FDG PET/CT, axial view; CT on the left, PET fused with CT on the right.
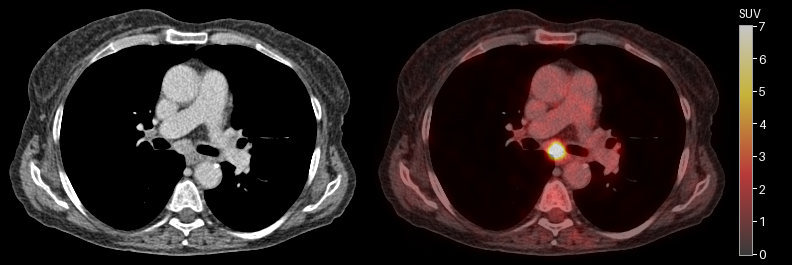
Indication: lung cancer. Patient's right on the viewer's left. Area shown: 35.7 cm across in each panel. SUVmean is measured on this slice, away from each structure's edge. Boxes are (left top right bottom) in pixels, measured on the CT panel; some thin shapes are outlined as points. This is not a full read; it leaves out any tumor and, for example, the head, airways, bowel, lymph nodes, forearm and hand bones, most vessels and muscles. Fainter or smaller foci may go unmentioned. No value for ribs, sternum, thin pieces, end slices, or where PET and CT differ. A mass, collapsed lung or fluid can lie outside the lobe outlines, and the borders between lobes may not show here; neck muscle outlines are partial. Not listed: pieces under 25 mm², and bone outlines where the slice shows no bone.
The slice passes through the chest.
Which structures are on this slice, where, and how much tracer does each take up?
The left lower lobe is at (205 159 308 231), SUVmean about 0.3. Right lower lobe, (68 150 184 229), SUVmean about 0.3. Left upper lobe, (194 45 315 164), SUVmean about 0.2. Right upper lobe, (60 45 193 174), SUVmean about 0.2. The aorta is at (162 65 196 101) and (194 161 222 188), SUVmean about 1.4. Pulmonary artery outline 206,70 216,70 227,79 219,126 235,147 250,153 250,160 244,166 232,163 212,146 204,123 178,137 160,137 155,132 165,119 192,103 199,92 200,76: SUVmean about 1.5. Left deep back muscles, (191 229 222 246), SUVmean about 1.3. Right deep back muscles, (152 227 181 244), SUVmean about 0.9. The left scapula is at (305 178 339 210). Right scapula at (31 164 67 206). Sternum: (168 30 207 43). Vertebra, (170 181 202 211) and (169 220 203 234), SUVmean about 2.0. Right ribs: (92 44 114 61) and (54 107 62 141) and (60 173 85 214) and (153 218 166 228). Left ribs: (257 44 291 66) and (311 98 321 120) and (309 148 319 183) and (233 221 281 237).
A focus of increased uptake lies in the chest, near the midline, next to the right lower lobe, at (176 139 198 160); peak over SUV 7, where the scale ends.